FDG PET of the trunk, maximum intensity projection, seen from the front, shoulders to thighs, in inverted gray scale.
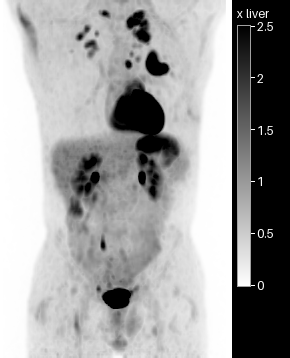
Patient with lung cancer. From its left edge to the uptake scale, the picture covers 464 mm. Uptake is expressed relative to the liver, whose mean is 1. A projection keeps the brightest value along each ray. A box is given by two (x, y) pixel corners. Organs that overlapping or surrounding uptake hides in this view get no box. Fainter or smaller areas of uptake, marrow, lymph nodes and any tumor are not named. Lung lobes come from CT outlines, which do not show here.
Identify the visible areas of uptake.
Heart, (102, 77)-(165, 138), peak above 2.5 times the liver's mean, the top of the scale. Left kidney (132, 142)-(166, 205): peak above 2.5 times the liver's mean, the top of the scale. Right kidney (66, 149)-(105, 205): peak above 2.5 times the liver's mean, the top of the scale. Urinary bladder (97, 287)-(133, 308): peak above 2.5 times the liver's mean, the top of the scale.
Focal uptake in the left lung field, in or next to the left lower lobe, at (145, 49)-(170, 74): peak above 2.5 times the liver's mean, the top of the scale. An area of increased uptake lies in the chest, left of the midline, covering (125, 9)-(151, 42); peak above 2.5 times the liver's mean, the top of the scale. There is a focus of increased uptake in the left lung field, in or next to the left upper lobe (peak above 2.5 times the liver's mean, the top of the scale), at (124, 60)-(132, 70). A focus of increased uptake lies in the chest, right of the midline, at (101, 9)-(110, 17); peak above 2.5 times the liver's mean, the top of the scale. There is a focus of increased uptake in the chest, right of the midline (peak above 2.5 times the liver's mean, the top of the scale), at (75, 24)-(90, 39). There is a focus of increased uptake in the chest, right of the midline (peak uptake 2.3 times the liver's mean), at (84, 39)-(97, 58).
Further increased uptake at (71, 204)-(80, 213) (peak uptake 2.2 times the liver's mean) lies outside the named organs, though on this projection it may overlap them.